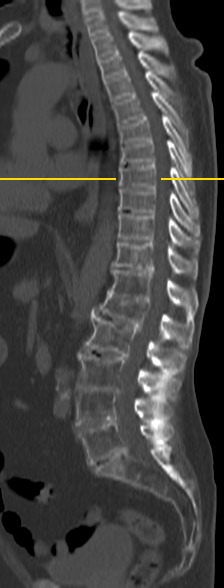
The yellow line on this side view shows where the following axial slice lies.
The slice is at T8.
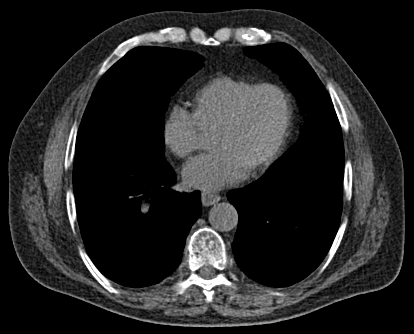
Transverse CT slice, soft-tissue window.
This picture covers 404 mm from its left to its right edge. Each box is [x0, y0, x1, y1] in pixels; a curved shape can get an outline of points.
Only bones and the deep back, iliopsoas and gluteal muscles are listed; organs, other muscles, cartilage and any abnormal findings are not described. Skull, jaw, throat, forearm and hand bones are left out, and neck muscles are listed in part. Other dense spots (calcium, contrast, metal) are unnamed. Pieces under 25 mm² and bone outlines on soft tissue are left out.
| Structure | Location |
|---|---|
| part of T7 | [204, 290, 213, 299] |
| T8 vertebra | [189, 228, 225, 270] and [174, 274, 234, 293] |
| left 6th rib | [329, 88, 347, 130] |
| left 7th rib | [344, 162, 351, 199] |
| left 8th rib | [320, 223, 343, 272] |
| right 5th rib | [98, 46, 125, 73] |
| right 6th rib | [64, 128, 76, 169] |
| right 7th rib | [67, 193, 74, 233] |
| right 8th rib | [81, 253, 117, 292] |
| sternum | [203, 39, 218, 44] |
| left deep back muscles | [215, 288, 260, 307] |
| right deep back muscles | [155, 288, 202, 309] |